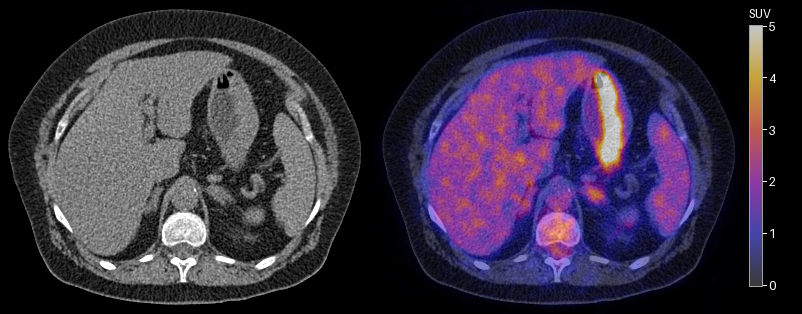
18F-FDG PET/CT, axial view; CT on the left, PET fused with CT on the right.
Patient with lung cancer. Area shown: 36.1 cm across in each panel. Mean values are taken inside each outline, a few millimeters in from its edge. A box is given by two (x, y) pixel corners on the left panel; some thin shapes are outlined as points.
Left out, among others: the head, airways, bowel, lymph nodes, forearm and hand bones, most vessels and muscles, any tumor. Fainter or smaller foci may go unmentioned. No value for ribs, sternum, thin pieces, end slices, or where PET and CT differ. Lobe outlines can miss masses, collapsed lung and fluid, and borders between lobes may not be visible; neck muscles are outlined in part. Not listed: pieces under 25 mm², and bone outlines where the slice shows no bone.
The slice passes through the abdomen.
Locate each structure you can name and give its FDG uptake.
| Structure | Location | Uptake |
|---|---|---|
| left adrenal gland | (207, 184)-(233, 204) | SUVmean 3.0 |
| right adrenal gland | (145, 187)-(163, 214) | - |
| left kidney | (245, 235)-(253, 240) | - |
| liver | (54, 50)-(230, 255) | SUVmean 2.1 |
| spleen | (271, 113)-(315, 235) and (245, 208)-(263, 221) | SUVmean 1.9 |
| stomach | (207, 68)-(258, 169) | SUVmean 4.2; within 1 cm of its outline or inside it: peak above SUV 5, the top of the scale |
| aorta | (171, 184)-(198, 209) | SUVmean 1.8 |
| inferior vena cava | (153, 167)-(173, 181) | - |
| portal and splenic vein | (144, 121)-(153, 140) and (144, 99)-(153, 118) and (250, 173)-(263, 184) | - |
| left deep back muscles | (190, 261)-(249, 284) | SUVmean 0.5 |
| right deep back muscles | (119, 261)-(177, 283) | SUVmean 0.7 |
| vertebra | (162, 213)-(206, 246) and (171, 258)-(195, 281) | - |
| right ribs | (56, 121)-(64, 138) and (54, 204)-(70, 231) and (139, 255)-(153, 261) and (101, 261)-(113, 268) | - |
| left ribs | (307, 199)-(320, 223) and (256, 256)-(275, 268) and (215, 256)-(235, 263) | - |